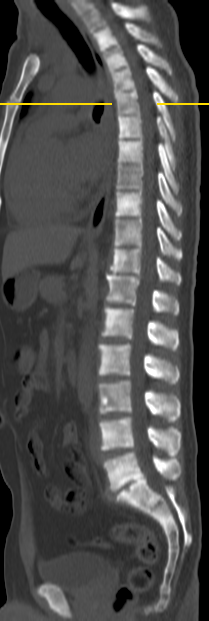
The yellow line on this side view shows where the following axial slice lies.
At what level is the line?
The line crosses the T5 vertebral body.
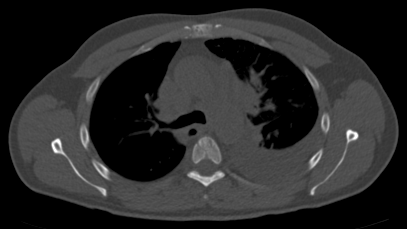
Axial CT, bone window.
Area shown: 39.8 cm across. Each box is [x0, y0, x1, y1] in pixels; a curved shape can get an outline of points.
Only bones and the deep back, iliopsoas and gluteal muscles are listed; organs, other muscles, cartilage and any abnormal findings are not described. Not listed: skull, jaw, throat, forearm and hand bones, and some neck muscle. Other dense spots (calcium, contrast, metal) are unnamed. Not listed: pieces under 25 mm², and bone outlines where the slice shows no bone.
Labeled structures:
- T5 vertebra: [192, 137, 220, 163] and [187, 172, 223, 185]
- Left 2nd rib: [259, 40, 272, 48]
- Left 3rd rib: [305, 67, 318, 89]
- Left 4th rib: [322, 113, 329, 132]
- Left 5th rib: [308, 150, 321, 169]
- Left 6th rib: [233, 174, 252, 185]
- Right 2nd rib: [131, 46, 150, 55]
- Right 3rd rib: [86, 78, 99, 102]
- Right 4th rib: [80, 126, 88, 149]
- Right 5th rib: [92, 160, 110, 180]
- Sternum: [186, 24, 218, 37]
- Left scapula: outline 348,129 355,131 358,134 357,138 348,144 342,161 333,173 311,194 311,189 331,172 341,158
- Right scapula: outline 56,138 61,141 63,151 80,174 89,182 104,188 105,195 83,180 63,155 53,151 51,142
- Left deep back muscles: [211, 180, 245, 203]
- Right deep back muscles: [166, 180, 201, 203]